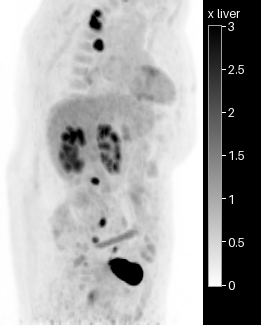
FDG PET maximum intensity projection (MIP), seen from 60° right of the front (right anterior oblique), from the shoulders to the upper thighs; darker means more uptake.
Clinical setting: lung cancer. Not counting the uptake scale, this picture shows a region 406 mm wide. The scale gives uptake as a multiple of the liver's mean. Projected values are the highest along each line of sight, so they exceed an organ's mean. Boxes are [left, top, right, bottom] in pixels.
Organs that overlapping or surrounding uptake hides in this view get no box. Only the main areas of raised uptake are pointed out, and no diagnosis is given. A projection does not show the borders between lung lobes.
Organs that stand out:
Heart: [100, 54, 175, 108]; up to 1.7 x liver
Liver: [45, 89, 157, 183]; around 1.0 on the scale as projected
Left kidney: [91, 117, 124, 175]; peak above the display maximum of 3 x liver
Right kidney: [51, 122, 91, 175]; peak above the display maximum of 3 x liver
Bladder: [95, 257, 144, 295]; peak above the display maximum of 3 x liver
Focal uptake over the spine, at [87, 14, 103, 33]: peak above the display maximum of 3 x liver. There is a focus of increased uptake in the right lung field, in or next to the upper lobe of the right lung (peak above the display maximum of 3 x liver), at [92, 38, 104, 52]. There is a focus of increased uptake over the spine (peak above the display maximum of 3 x liver), at [92, 9, 102, 18]. A focus of increased uptake lies over the spine, at [89, 177, 100, 185]; peak above the display maximum of 3 x liver. Uptake next to a vertebra can come from degenerative change or muscle, though infection, inflammation or a tumor can look alike.
Further areas of uptake project over the abdomen or pelvis at [98, 217, 105, 228]; peak above the display maximum of 3 x liver.